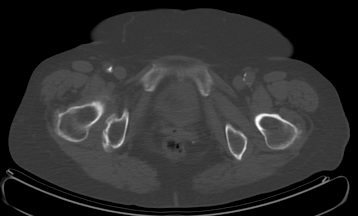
CT, axial slice, bone window.
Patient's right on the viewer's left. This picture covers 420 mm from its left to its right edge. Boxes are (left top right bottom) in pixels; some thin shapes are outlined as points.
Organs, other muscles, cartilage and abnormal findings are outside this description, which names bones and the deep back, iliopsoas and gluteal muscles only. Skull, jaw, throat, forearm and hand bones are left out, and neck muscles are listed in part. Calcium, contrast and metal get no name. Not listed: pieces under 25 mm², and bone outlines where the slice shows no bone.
Pelvic level.
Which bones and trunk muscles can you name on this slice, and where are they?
[{"structure": "left ischium", "location": "(225 123 247 160)"}, {"structure": "left superior pubic ramus", "location": "(192 67 212 95)"}, {"structure": "right ischium", "location": "(102 109 128 151)"}, {"structure": "right superior pubic ramus", "location": "(141 64 165 91)"}, {"structure": "left femur", "location": "(254 112 300 149)"}, {"structure": "right femur", "location": "(55 95 107 142)"}, {"structure": "left gluteus maximus", "location": "(195 155 287 193)"}, {"structure": "right gluteus maximus", "location": "(65 146 156 191)"}, {"structure": "left iliopsoas", "location": "(253 87 271 108)"}, {"structure": "right iliopsoas", "location": "(84 75 104 93)"}]